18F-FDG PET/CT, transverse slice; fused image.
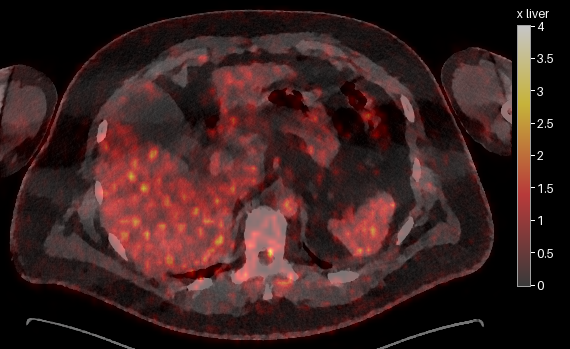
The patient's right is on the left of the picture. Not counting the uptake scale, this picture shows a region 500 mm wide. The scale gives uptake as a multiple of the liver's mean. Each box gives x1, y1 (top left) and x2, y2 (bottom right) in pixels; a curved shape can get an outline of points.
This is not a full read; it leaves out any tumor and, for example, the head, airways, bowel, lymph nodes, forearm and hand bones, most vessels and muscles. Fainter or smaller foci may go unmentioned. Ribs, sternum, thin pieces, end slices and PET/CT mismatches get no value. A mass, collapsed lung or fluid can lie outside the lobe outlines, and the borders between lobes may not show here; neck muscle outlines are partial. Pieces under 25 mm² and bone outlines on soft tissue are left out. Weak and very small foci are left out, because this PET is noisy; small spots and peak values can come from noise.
Abdominal level.
| Structure | Location | Uptake |
|---|---|---|
| gallbladder | x1=146 y1=112 x2=191 y2=152 | mean uptake 0.1 times the liver's |
| liver | x1=101 y1=112 x2=264 y2=269 and x1=212 y1=63 x2=291 y2=111 and x1=141 y1=84 x2=175 y2=111 and x1=189 y1=136 x2=195 y2=148 | here 1.0 times the whole liver's mean |
| left lower lobe | x1=313 y1=256 x2=329 y2=266 | - |
| right lower lobe | x1=183 y1=265 x2=218 y2=278 | - |
| spleen | x1=328 y1=193 x2=395 y2=257 | mean uptake 1.1 times the liver's |
| stomach | x1=239 y1=86 x2=338 y2=164 | mean uptake 0.5 times the liver's |
| aorta | x1=276 y1=193 x2=297 y2=215 | mean uptake 1.3 times the liver's |
| inferior vena cava | x1=230 y1=181 x2=252 y2=197 | mean uptake 1.0 times the liver's |
| portal and splenic vein | x1=209 y1=152 x2=234 y2=174 | mean uptake 0.7 times the liver's |
| left deep back muscles | x1=274 y1=273 x2=339 y2=302 | mean uptake 0.5 times the liver's |
| right deep back muscles | x1=189 y1=279 x2=262 y2=310 | mean uptake 0.3 times the liver's |
| left humerus | x1=502 y1=98 x2=511 y2=120 | - |
| vertebrae (parts of two levels) | x1=233 y1=210 x2=297 y2=283 and x1=264 y1=287 x2=271 y2=298 | mean uptake 0.8 times the liver's |
| right ribs | x1=97 y1=120 x2=106 y2=141 and x1=95 y1=180 x2=102 y2=202 and x1=109 y1=234 x2=126 y2=259 and x1=187 y1=278 x2=212 y2=289 | - |
| left ribs | x1=400 y1=94 x2=413 y2=121 and x1=414 y1=159 x2=419 y2=181 and x1=397 y1=217 x2=413 y2=242 and x1=327 y1=271 x2=357 y2=281 | - |